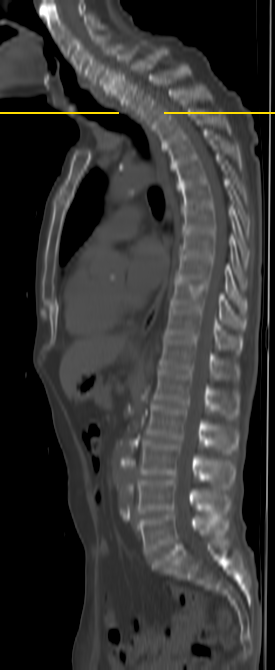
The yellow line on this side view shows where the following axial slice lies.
The line crosses the T2 vertebral body.
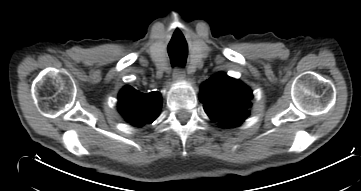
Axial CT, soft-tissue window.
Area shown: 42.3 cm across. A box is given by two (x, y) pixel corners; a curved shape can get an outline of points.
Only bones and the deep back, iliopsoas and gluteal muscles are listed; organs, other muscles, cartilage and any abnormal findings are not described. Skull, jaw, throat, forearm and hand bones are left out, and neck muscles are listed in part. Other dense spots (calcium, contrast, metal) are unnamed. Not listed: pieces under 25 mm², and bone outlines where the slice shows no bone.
[{"structure": "part of T1", "location": "(174, 81)-(186, 86)"}, {"structure": "T2 vertebra", "location": "(167, 86)-(196, 109)"}, {"structure": "part of T3", "location": "outline (193, 111) (208, 128) (189, 131) (184, 137) (184, 145) (183, 135) (175, 129) (157, 131) (157, 127) (171, 113) (184, 126)"}, {"structure": "left 1st rib", "location": "(228, 70)-(240, 78)"}, {"structure": "left 2nd rib", "location": "(253, 90)-(260, 99)"}, {"structure": "left 3rd rib", "location": "(241, 117)-(256, 128) and (197, 107)-(206, 117)"}, {"structure": "right 1st rib", "location": "(123, 75)-(135, 82)"}, {"structure": "right 2nd rib", "location": "(108, 98)-(116, 107)"}, {"structure": "right 3rd rib", "location": "(117, 124)-(133, 132) and (153, 112)-(166, 124)"}, {"structure": "left clavicle", "location": "(225, 49)-(245, 64)"}, {"structure": "right clavicle", "location": "(116, 54)-(135, 71)"}, {"structure": "left humerus", "location": "(291, 71)-(335, 115)"}, {"structure": "right humerus", "location": "(32, 67)-(76, 117)"}, {"structure": "left scapula", "location": "(272, 103)-(305, 125) and (291, 131)-(316, 150)"}, {"structure": "right scapula", "location": "outline (76, 102) (95, 114) (95, 125) (133, 142) (142, 151) (140, 153) (129, 144) (121, 144) (119, 140) (100, 133) (84, 121) (65, 118) (64, 114) and (62, 130)-(85, 153)"}, {"structure": "left deep back muscles", "location": "(188, 130)-(212, 149)"}, {"structure": "right deep back muscles", "location": "(154, 130)-(179, 150)"}]